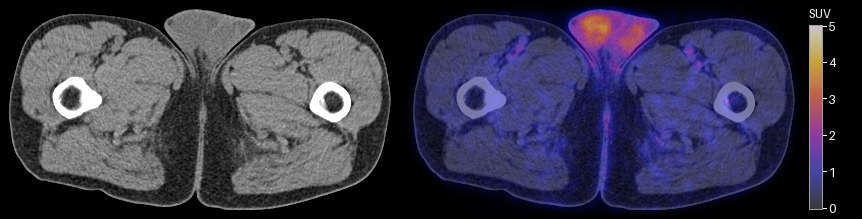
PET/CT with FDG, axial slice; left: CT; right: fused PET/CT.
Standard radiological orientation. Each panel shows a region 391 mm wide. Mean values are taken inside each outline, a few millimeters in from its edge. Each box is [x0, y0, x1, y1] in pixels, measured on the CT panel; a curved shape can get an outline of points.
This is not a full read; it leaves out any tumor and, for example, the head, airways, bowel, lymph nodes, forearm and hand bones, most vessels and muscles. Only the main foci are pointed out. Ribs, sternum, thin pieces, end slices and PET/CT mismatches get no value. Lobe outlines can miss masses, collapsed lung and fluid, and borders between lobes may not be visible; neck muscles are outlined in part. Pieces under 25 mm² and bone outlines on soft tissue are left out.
Level of the upper thighs, below the pelvic bones.
Anatomy and uptake:
- Left gluteus maximus: [236, 133, 351, 192]; mean SUV 0.6
- Right gluteus maximus: [44, 132, 160, 188]; mean SUV 0.5
- Left femur: [309, 82, 350, 121]; mean SUV 0.7
- Right femur: [53, 77, 101, 118]; mean SUV 0.6